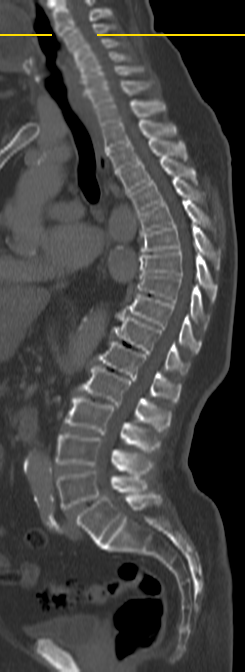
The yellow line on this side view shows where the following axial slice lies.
The line runs through the body of C3.
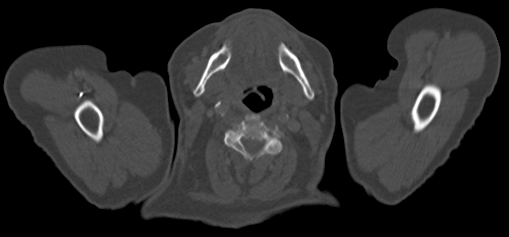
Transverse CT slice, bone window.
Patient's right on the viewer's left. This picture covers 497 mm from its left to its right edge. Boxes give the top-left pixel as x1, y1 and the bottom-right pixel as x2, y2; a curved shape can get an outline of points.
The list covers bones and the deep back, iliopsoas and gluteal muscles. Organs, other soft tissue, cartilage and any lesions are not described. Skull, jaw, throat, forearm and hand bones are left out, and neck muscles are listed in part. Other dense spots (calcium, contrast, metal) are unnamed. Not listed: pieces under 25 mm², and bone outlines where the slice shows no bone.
Labeled structures:
Part of C2: x1=246 y1=115 x2=259 y2=120
C3 vertebra: x1=224 y1=121 x2=283 y2=160
Left humerus: x1=411 y1=82 x2=441 y2=132
Right humerus: x1=74 y1=99 x2=103 y2=142